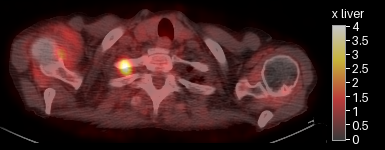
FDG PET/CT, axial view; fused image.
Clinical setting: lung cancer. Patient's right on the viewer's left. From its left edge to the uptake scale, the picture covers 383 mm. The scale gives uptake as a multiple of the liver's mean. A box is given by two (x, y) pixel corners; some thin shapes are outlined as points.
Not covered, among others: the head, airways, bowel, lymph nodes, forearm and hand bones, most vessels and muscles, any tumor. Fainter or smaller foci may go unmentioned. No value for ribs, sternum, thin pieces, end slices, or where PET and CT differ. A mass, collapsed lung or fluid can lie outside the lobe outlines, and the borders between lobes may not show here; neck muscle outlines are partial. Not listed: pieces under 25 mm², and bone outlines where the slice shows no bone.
Level of the thoracic inlet.
[{"structure": "left thyroid lobe", "location": "(172, 21)-(182, 37)"}, {"structure": "right thyroid lobe", "location": "(147, 19)-(158, 35)"}, {"structure": "left deep back muscles", "location": "(160, 95)-(182, 118)", "uptake": "mean uptake 0.6 times the liver's"}, {"structure": "right deep back muscles", "location": "(130, 91)-(151, 116)"}, {"structure": "left clavicle", "location": "(207, 41)-(225, 65)"}, {"structure": "right clavicle", "location": "(101, 30)-(120, 52)"}, {"structure": "left humerus", "location": "(260, 55)-(298, 98)", "uptake": "mean uptake 0.2 times the liver's"}, {"structure": "right humerus", "location": "(30, 35)-(62, 68)", "uptake": "mean uptake 0.3 times the liver's"}, {"structure": "left scapula", "location": "(236, 78)-(267, 97) and (259, 110)-(273, 125)", "uptake": "mean uptake 0.6 times the liver's"}, {"structure": "right scapula", "location": "(41, 61)-(82, 87) and (44, 88)-(54, 112)", "uptake": "mean uptake 0.8 times the liver's"}, {"structure": "vertebrae (parts of three levels)", "location": "(148, 48)-(168, 54) and (146, 55)-(171, 71) and outline (144, 74) (149, 75) (156, 90) (165, 84) (168, 76) (172, 76) (182, 92) (169, 92) (158, 103) (154, 113) (148, 90) (131, 86)", "uptake": "mean uptake 1.1 times the liver's"}, {"structure": "right ribs", "location": "(116, 56)-(147, 68) and (111, 74)-(136, 86)"}, {"structure": "left ribs", "location": "(172, 56)-(206, 71) and (179, 78)-(213, 94)"}]
Focal uptake at the edge of a right rib, at (117, 57)-(133, 76): peak over 4 x liver, where the scale ends. Focal uptake in the right arm or shoulder, at (60, 47)-(69, 64): peak uptake 2.1 times the liver's mean.